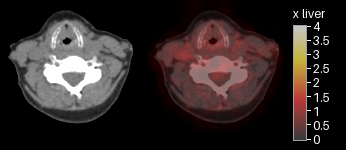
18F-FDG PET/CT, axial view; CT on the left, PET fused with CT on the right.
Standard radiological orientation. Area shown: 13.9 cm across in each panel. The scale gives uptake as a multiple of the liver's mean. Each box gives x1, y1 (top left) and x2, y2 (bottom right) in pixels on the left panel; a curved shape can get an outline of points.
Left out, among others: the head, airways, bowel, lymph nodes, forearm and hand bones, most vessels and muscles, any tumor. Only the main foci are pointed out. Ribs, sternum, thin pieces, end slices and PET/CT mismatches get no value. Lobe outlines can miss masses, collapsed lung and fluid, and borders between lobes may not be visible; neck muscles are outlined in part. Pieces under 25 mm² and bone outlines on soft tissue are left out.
The slice passes through the middle of the neck.
Left paraspinal muscles (part) at x1=85 y1=92 x2=92 y2=99. Cervical vertebra, x1=43 y1=55 x2=101 y2=98, about 0.6 x liver.